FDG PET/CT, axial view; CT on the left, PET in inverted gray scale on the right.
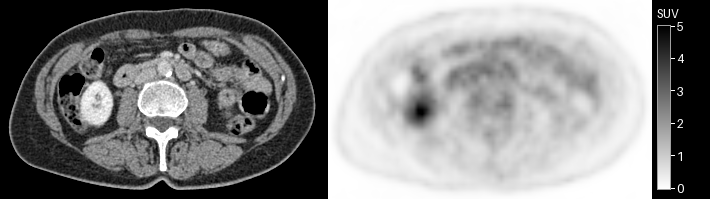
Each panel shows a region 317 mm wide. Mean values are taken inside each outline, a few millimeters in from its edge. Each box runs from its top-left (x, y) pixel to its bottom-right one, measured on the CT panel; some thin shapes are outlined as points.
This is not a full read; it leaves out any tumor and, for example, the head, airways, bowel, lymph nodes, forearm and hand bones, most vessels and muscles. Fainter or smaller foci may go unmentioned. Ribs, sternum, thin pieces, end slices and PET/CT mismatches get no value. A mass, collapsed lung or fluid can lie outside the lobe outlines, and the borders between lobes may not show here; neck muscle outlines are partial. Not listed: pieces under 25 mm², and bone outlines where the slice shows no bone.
Abdominal level.
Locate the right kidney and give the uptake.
At (80, 80) to (112, 124); mean SUV 3.2.
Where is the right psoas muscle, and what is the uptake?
At (117, 89) to (136, 125); mean SUV 1.0.
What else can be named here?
Right paraspinal muscles: (89, 137) to (157, 173); mean SUV 0.8
Left paraspinal muscles: (170, 137) to (236, 176); mean SUV 0.8
Aorta: (157, 60) to (171, 75)
Pancreas: (138, 63) to (146, 67)
Left psoas muscle: (189, 88) to (206, 124); mean SUV 1.1
Vertebra: (138, 80) to (186, 116) and outline (147, 128) (154, 128) (160, 133) (165, 133) (170, 128) (176, 131) (177, 135) (170, 138) (165, 145) (165, 170) (160, 169) (160, 146) (156, 139) (147, 136); mean SUV 2.0
IVC: (135, 68) to (156, 82)
Increased uptake in or close to the right kidney lies at (88, 106) to (97, 116); peak above the display maximum of SUV 5.